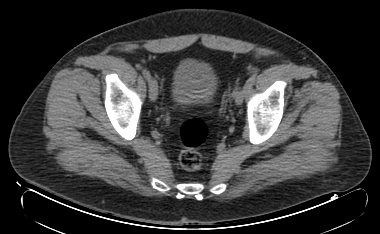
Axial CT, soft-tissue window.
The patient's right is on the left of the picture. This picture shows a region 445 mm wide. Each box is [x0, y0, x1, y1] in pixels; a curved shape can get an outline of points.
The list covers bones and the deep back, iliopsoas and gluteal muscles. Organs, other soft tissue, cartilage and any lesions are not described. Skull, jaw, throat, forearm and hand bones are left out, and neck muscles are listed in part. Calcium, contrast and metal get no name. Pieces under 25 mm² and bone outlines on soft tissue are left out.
Pelvis.
| Structure | Location |
|---|---|
| left ilium | [248, 81, 285, 143] |
| right ilium | [105, 74, 140, 139] |
| sacrum | [176, 184, 202, 199] and [152, 179, 169, 191] and [210, 184, 225, 193] |
| left gluteus maximus | [228, 142, 333, 197] |
| right gluteus maximus | [48, 128, 150, 194] |
| left gluteus medius | [282, 93, 337, 147] |
| right gluteus medius | [47, 79, 88, 135] |
| left gluteus minimus | outline 300,87 308,91 307,98 284,134 274,139 294,91 |
| right gluteus minimus | [78, 75, 112, 130] |
| left iliopsoas | [243, 65, 300, 97] |
| right iliopsoas | [94, 57, 144, 95] |